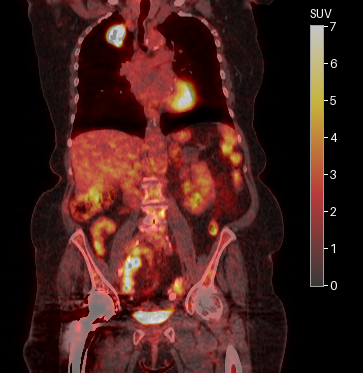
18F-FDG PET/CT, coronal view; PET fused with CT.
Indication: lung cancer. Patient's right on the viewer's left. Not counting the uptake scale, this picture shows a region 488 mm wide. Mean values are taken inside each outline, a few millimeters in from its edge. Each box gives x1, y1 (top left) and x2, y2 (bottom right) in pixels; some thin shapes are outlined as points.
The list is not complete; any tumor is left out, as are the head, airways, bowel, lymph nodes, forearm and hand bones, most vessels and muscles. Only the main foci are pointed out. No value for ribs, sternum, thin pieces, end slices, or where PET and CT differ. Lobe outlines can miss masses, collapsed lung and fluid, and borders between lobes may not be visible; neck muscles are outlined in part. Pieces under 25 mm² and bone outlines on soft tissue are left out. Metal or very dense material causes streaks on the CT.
The plane lies in the middle of the trunk.
[{"structure": "left adrenal", "location": "x1=169 y1=142 x2=181 y2=156"}, {"structure": "bladder", "location": "x1=138 y1=302 x2=174 y2=320", "uptake": "peak above the display maximum of SUV 7"}, {"structure": "left kidney", "location": "x1=182 y1=150 x2=215 y2=213", "uptake": "mean SUV 3.0"}, {"structure": "liver", "location": "x1=71 y1=129 x2=138 y2=200", "uptake": "mean SUV 2.8 outside the focus"}, {"structure": "lower lobe of the left lung", "location": "x1=160 y1=77 x2=232 y2=134", "uptake": "mean SUV 0.5"}, {"structure": "lower lobe of the right lung", "location": "x1=71 y1=79 x2=145 y2=136", "uptake": "mean SUV 0.6"}, {"structure": "middle lobe of the right lung", "location": "x1=78 y1=66 x2=126 y2=83", "uptake": "mean SUV 0.6"}, {"structure": "upper lobe of the left lung", "location": "x1=157 y1=13 x2=220 y2=85", "uptake": "mean SUV 0.6"}, {"structure": "upper lobe of the right lung", "location": "x1=78 y1=11 x2=131 y2=68", "uptake": "mean SUV 0.5"}, {"structure": "spleen", "location": "x1=218 y1=124 x2=234 y2=143", "uptake": "mean SUV 3.2"}, {"structure": "stomach with its contents", "location": "x1=172 y1=131 x2=189 y2=141", "uptake": "mean SUV 2.8"}, {"structure": "left lobe of the thyroid", "location": "x1=148 y1=0 x2=159 y2=18", "uptake": "mean SUV 1.4"}, {"structure": "right lobe of the thyroid", "location": "x1=131 y1=0 x2=139 y2=18", "uptake": "mean SUV 1.8"}, {"structure": "heart muscle", "location": "x1=165 y1=81 x2=193 y2=113", "uptake": "mean SUV 5.3"}, {"structure": "left atrium", "location": "x1=132 y1=69 x2=171 y2=100", "uptake": "mean SUV 1.9"}, {"structure": "left ventricle", "location": "x1=167 y1=90 x2=179 y2=102"}, {"structure": "aorta", "location": "x1=145 y1=118 x2=166 y2=171 and x1=146 y1=32 x2=162 y2=48", "uptake": "mean SUV 2.1"}, {"structure": "left iliac artery", "location": "x1=164 y1=234 x2=171 y2=254 and x1=185 y1=272 x2=187 y2=278"}, {"structure": "right iliac artery", "location": "x1=129 y1=240 x2=138 y2=252 and x1=118 y1=264 x2=122 y2=275"}, {"structure": "left iliac vein", "location": "x1=150 y1=234 x2=163 y2=246"}, {"structure": "left external iliac or femoral vein", "location": "x1=184 y1=279 x2=189 y2=288"}, {"structure": "right common iliac vein", "location": "x1=134 y1=231 x2=145 y2=239"}, {"structure": "right external iliac vein", "location": "x1=116 y1=276 x2=122 y2=284"}, {"structure": "IVC", "location": "x1=132 y1=146 x2=138 y2=171"}, {"structure": "portal or splenic vein", "location": "x1=198 y1=144 x2=203 y2=149"}, {"structure": "pulmonary artery", "location": "x1=123 y1=51 x2=168 y2=72", "uptake": "mean SUV 2.1"}, {"structure": "left gluteus medius", "location": "x1=225 y1=242 x2=243 y2=291", "uptake": "mean SUV 0.9"}, {"structure": "right gluteus medius", "location": "x1=59 y1=246 x2=78 y2=293", "uptake": "mean SUV 1.0"}, {"structure": "left gluteus minimus", "location": "x1=216 y1=257 x2=231 y2=295", "uptake": "mean SUV 0.9"}, {"structure": "right gluteus minimus", "location": "x1=78 y1=253 x2=89 y2=290", "uptake": "mean SUV 1.0"}, {"structure": "left iliopsoas muscle", "location": "outline 172,202 187,225 196,259 199,259 209,250 216,236 218,236 215,254 206,264 203,273 196,282 191,282 186,266 181,260 175,245 174,236 172,235 171,216 169,215 169,206 and x1=215 y1=324 x2=222 y2=333", "uptake": "mean SUV 1.2"}, {"structure": "right iliopsoas muscle", "location": "outline 125,189 128,193 137,189 138,211 136,226 131,245 127,249 111,282 108,282 92,260 89,249 98,259 105,262 109,260 115,234 133,209 130,199 125,198 125,193 123,192", "uptake": "mean SUV 1.2"}, {"structure": "left iliac bone and acetabulum", "location": "outline 223,227 228,227 232,231 234,239 220,251 212,281 215,291 214,293 202,293 195,304 195,310 189,314 186,312 186,296 191,287 204,275 209,262 216,254", "uptake": "mean SUV 2.1"}, {"structure": "left pubis", "location": "x1=163 y1=326 x2=173 y2=342", "uptake": "mean SUV 1.5"}, {"structure": "right pelvic bone", "location": "outline 76,229 82,231 84,243 91,260 116,292 119,308 111,316 106,314 105,306 94,305 88,301 88,296 92,290 88,266 78,246 72,241 69,243 69,238", "uptake": "mean SUV 1.8"}, {"structure": "right ischiopubic ramus", "location": "x1=133 y1=330 x2=143 y2=344"}, {"structure": "left clavicle", "location": "x1=174 y1=0 x2=183 y2=6"}, {"structure": "right clavicle", "location": "x1=108 y1=0 x2=116 y2=5"}, {"structure": "left femur", "location": "x1=196 y1=292 x2=222 y2=321 and x1=225 y1=343 x2=241 y2=372", "uptake": "mean SUV 1.1"}, {"structure": "right femur", "location": "x1=67 y1=294 x2=113 y2=372", "uptake": "mean SUV 0.7"}, {"structure": "vertebrae (parts of four levels)", "location": "x1=143 y1=176 x2=154 y2=179 and x1=142 y1=184 x2=164 y2=203 and x1=143 y1=206 x2=166 y2=224 and x1=141 y1=227 x2=149 y2=230 and x1=151 y1=227 x2=155 y2=230", "uptake": "mean SUV 3.3"}, {"structure": "right ribs", "location": "x1=98 y1=13 x2=111 y2=21 and x1=86 y1=26 x2=91 y2=33 and x1=78 y1=37 x2=82 y2=44 and x1=75 y1=49 x2=79 y2=55 and x1=75 y1=64 x2=77 y2=68 and x1=75 y1=79 x2=77 y2=85 and x1=75 y1=94 x2=77 y2=102 and x1=71 y1=114 x2=74 y2=123 and x1=67 y1=139 x2=70 y2=147 and x1=69 y1=169 x2=71 y2=173"}, {"structure": "left ribs", "location": "x1=178 y1=11 x2=190 y2=16 and x1=202 y1=19 x2=206 y2=25 and x1=211 y1=30 x2=217 y2=35 and x1=215 y1=39 x2=218 y2=46 and x1=216 y1=54 x2=220 y2=61 and x1=219 y1=71 x2=224 y2=78 and x1=222 y1=88 x2=227 y2=96 and x1=229 y1=109 x2=232 y2=117 and x1=237 y1=135 x2=240 y2=141 and x1=243 y1=165 x2=246 y2=170"}]
On PET there is increased uptake at x1=184 y1=182 x2=187 y2=185, x1=185 y1=187 x2=187 y2=190 and x1=190 y1=193 x2=199 y2=207, in or next to the left kidney (brightest of these: SUV up to 5.6 here).
A focus of increased uptake lies in the right lung field, in or next to the upper lobe of the right lung, at x1=105 y1=24 x2=125 y2=46; peak above the display maximum of SUV 7. A focus of increased uptake lies at the edge of the liver, at x1=85 y1=186 x2=100 y2=207; SUV up to 5.9 here.
There is also increased uptake at x1=122 y1=247 x2=140 y2=291, x1=97 y1=221 x2=111 y2=228, x1=94 y1=240 x2=101 y2=254, x1=174 y1=283 x2=180 y2=291 and x1=231 y1=156 x2=238 y2=162 (highest among them: peak above the display maximum of SUV 7), outside the named organs. Uptake is also increased at x1=222 y1=144 x2=231 y2=153 (SUV up to 5.5 here).